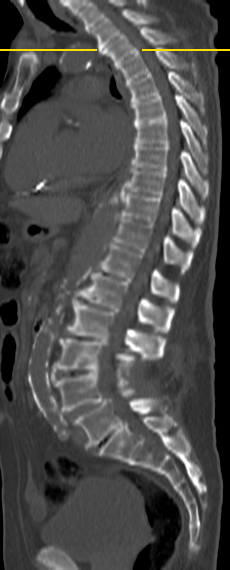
The yellow line on this side view shows where the following axial slice lies.
The slice is at T3.
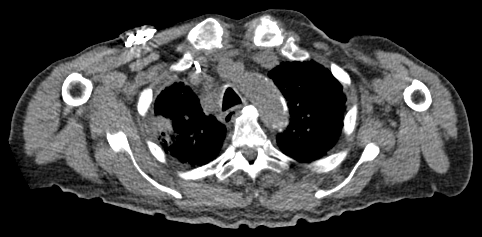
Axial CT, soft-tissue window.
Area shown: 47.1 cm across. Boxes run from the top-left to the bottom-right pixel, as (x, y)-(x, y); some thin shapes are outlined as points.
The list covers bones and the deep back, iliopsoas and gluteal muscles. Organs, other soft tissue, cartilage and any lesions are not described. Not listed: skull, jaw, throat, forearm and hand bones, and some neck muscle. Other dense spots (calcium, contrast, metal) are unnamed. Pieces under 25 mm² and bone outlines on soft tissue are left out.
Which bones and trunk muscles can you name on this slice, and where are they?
T3: (232, 113)-(265, 146). The part of T4 is at (217, 150)-(284, 179). Left clavicle at (253, 18)-(284, 46). The right clavicle is at (187, 19)-(222, 48). The left humerus is at (404, 80)-(431, 111). Right humerus: (62, 73)-(92, 105). Left scapula: outline (369, 142) (378, 149) (375, 157) (360, 163) (353, 172) (354, 177) (341, 191) (337, 190) (327, 197) (317, 196) (318, 190) (326, 191) (329, 187) (334, 187) (352, 171). The right scapula is at outline (117, 131) (121, 131) (125, 135) (138, 167) (158, 184) (179, 193) (178, 197) (161, 190) (149, 181) (139, 171) (126, 151) (116, 151) (112, 148) (107, 134) (108, 132). The left paraspinal muscles are at (258, 171)-(288, 195). Right paraspinal muscles: (218, 171)-(250, 196). The right ribs are at (174, 56)-(188, 70) and (138, 91)-(151, 115) and (148, 142)-(164, 161) and outline (230, 145) (233, 148) (232, 155) (214, 173) (196, 178) (185, 178) (180, 175) (211, 164). Left ribs at (283, 43)-(308, 59) and (332, 65)-(350, 82) and (345, 108)-(354, 133) and (271, 147)-(288, 161) and (308, 153)-(344, 170).